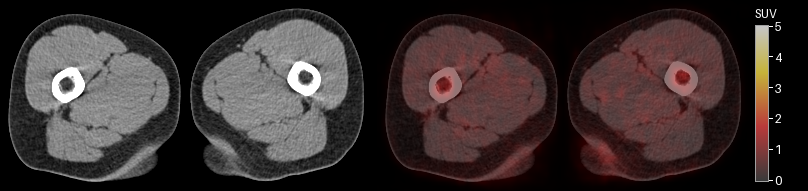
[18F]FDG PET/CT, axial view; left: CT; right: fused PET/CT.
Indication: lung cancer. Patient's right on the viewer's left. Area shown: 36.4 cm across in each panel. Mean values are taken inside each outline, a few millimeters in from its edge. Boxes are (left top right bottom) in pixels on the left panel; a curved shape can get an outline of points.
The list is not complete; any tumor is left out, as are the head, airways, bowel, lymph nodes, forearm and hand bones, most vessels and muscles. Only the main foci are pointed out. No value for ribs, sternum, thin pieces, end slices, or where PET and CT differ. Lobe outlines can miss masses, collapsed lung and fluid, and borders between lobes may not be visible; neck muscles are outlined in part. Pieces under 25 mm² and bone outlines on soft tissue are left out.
Level of the upper thighs, below the pelvic bones.
Left gluteus maximus, (273 110 324 157), SUVmean 0.4. Right gluteus maximus (49 121 96 158): SUVmean 0.4. The left femur is at (288 61 320 95), SUVmean 0.9. Right femur, (52 67 84 102), SUVmean 0.9.